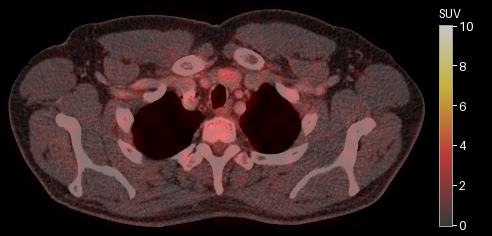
[18F]FDG PET/CT, axial slice; PET fused with CT.
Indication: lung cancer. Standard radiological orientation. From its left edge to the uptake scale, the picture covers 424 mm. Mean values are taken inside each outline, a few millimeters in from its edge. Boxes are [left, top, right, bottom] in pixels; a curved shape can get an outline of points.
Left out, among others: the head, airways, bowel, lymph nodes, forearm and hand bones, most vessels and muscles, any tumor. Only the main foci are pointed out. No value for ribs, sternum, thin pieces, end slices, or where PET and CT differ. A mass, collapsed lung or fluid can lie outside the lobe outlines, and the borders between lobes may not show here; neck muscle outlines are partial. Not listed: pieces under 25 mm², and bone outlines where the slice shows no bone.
The slice passes through the thoracic inlet.
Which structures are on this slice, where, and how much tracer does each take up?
Upper lobe of the left lung, [240, 85, 298, 153], mean SUV 0.6. Upper lobe of the right lung [134, 92, 201, 157]: mean SUV 0.6. Left lobe of the thyroid, [219, 69, 241, 89], mean SUV 2.7. The right lobe of the thyroid is at [209, 71, 218, 82]. The left paraspinal muscles are at [225, 163, 256, 191], mean SUV 1.0. Right paraspinal muscles [176, 162, 212, 190]: mean SUV 0.9. Left clavicle, [235, 48, 264, 68], mean SUV 1.3. Right clavicle [170, 55, 204, 74]: mean SUV 1.5. The left scapula is at outline 366,118 371,119 374,126 357,143 353,167 357,191 349,193 346,172 341,167 334,167 312,176 291,196 306,175 334,161 343,148 349,127, mean SUV 1.2. Right scapula outline 58,114 76,119 87,155 96,161 97,166 116,169 132,188 131,196 117,179 95,169 86,169 82,173 79,196 70,190 69,186 77,175 77,161 70,134 56,122: mean SUV 1.0. Vertebrae (parts of two levels) [203, 117, 235, 142] and [183, 145, 210, 168] and [227, 146, 236, 150] and outline 236,148 239,150 222,166 219,177 222,190 221,193 217,193 214,187 213,166 200,151 221,157 225,152 and [236, 154, 252, 168]: mean SUV 2.8. Right ribs: [143, 88, 164, 102] and [117, 109, 133, 131] and [119, 142, 141, 162] and [170, 144, 196, 162]. Left ribs: [277, 86, 298, 102] and [302, 114, 315, 134] and [250, 145, 306, 164].